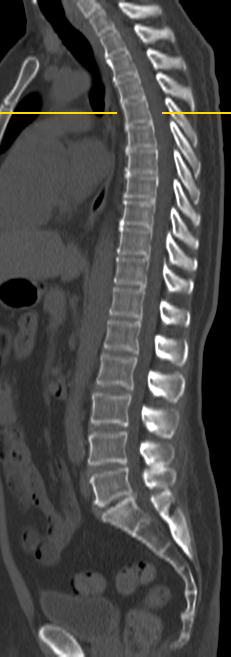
Sagittal CT along the spine; the yellow line, broken over the vertebra, marks the level of the next picture.
Level: T5.
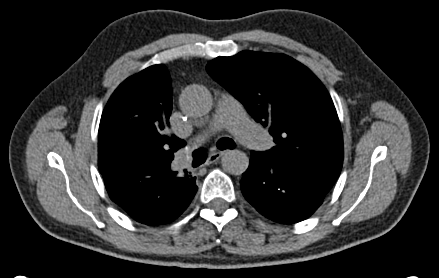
CT, axial slice, soft-tissue window.
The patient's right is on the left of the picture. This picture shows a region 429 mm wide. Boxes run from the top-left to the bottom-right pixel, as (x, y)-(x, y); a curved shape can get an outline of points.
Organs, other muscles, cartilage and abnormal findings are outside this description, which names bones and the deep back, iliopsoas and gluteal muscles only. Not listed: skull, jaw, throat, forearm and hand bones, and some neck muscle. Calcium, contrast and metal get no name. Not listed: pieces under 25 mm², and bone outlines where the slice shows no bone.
| Structure | Location |
|---|---|
| T5 | (202, 169)-(233, 202) and (200, 211)-(236, 230) |
| part of T6 | (202, 209)-(213, 213) |
| left rib 3 | (331, 91)-(342, 121) |
| left rib 4 | (331, 172)-(346, 202) |
| left rib 5 | (294, 220)-(316, 233) |
| right rib 2 | (142, 55)-(158, 68) |
| right rib 3 | (91, 105)-(101, 139) |
| right rib 4 | (91, 166)-(104, 196) |
| right rib 5 | (109, 209)-(133, 230) |
| right rib 6 | (172, 215)-(191, 230) |
| sternum | (204, 40)-(236, 57) |
| left scapula | outline (379, 146) (386, 148) (386, 154) (374, 164) (366, 192) (357, 204) (337, 224) (334, 224) (333, 222) (353, 205) (365, 188) (370, 174) (371, 157) |
| right scapula | outline (51, 152) (57, 154) (62, 160) (72, 195) (102, 226) (99, 226) (78, 207) (70, 197) (63, 173) (49, 164) (48, 154) |
| left paraspinal muscles | (223, 220)-(259, 247) |
| right paraspinal muscles | (179, 222)-(215, 245) |